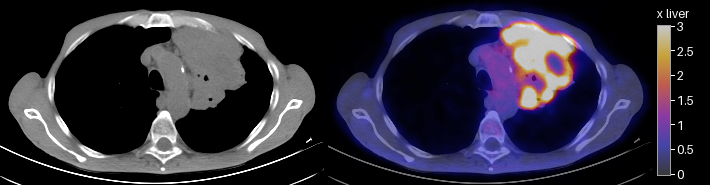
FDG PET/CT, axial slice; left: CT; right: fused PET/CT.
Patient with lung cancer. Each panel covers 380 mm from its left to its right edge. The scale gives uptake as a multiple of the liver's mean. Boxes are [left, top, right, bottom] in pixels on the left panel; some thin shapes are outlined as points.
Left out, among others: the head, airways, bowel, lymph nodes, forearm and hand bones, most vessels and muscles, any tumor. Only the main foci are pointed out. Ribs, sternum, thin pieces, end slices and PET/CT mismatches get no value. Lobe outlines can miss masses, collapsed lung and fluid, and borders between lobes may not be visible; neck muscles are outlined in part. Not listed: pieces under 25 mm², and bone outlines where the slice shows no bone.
Thoracic level.
| Structure | Location | Uptake |
|---|---|---|
| left lower lobe | [177, 93, 263, 151] | mean uptake 0.2 times the liver's |
| left upper lobe | outline 248,50 264,63 270,75 272,87 264,113 262,113 260,101 254,95 236,92 233,96 230,96 234,91 250,83 247,78 247,76 251,76 248,74 250,70 248,59 250,53 | - |
| right upper lobe | [55, 28, 169, 153] | mean uptake 0.1 times the liver's |
| aorta | [157, 52, 190, 118] | mean uptake 0.8 times the liver's |
| left deep back muscles | [167, 156, 192, 170] | mean uptake 0.6 times the liver's |
| right deep back muscles | [135, 156, 158, 170] | mean uptake 0.4 times the liver's |
| left scapula | outline 293,99 301,101 299,106 286,110 275,129 249,150 252,143 264,137 275,126 280,114 | - |
| right scapula | outline 27,109 36,110 50,134 65,148 85,159 83,161 79,160 74,154 56,143 49,136 44,124 39,119 30,118 26,115 25,110 | - |
| sternum | [143, 13, 176, 27] | - |
| vertebra | [151, 112, 176, 144] and [139, 147, 181, 162] | - |
| right ribs | [68, 34, 86, 52] and [49, 83, 53, 99] and [57, 117, 69, 135] and [81, 146, 104, 157] | - |
| left ribs | [235, 35, 253, 49] and [269, 63, 278, 77] and [270, 92, 277, 108] and [242, 121, 264, 146] | - |
Increased uptake in the chest, left of the midline, next to the left lower lobe and the left upper lobe covers [172, 21, 248, 109] (peak above 3 times the liver's mean, the top of the scale).